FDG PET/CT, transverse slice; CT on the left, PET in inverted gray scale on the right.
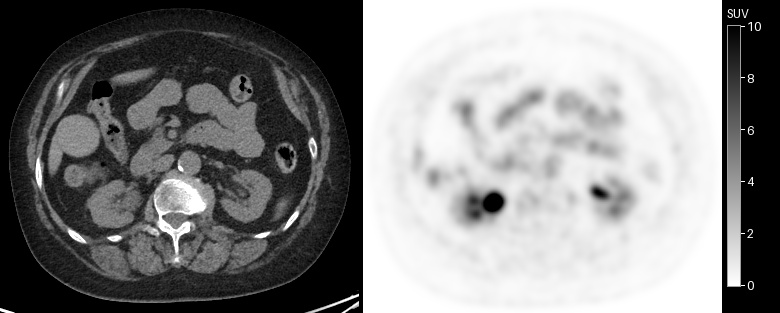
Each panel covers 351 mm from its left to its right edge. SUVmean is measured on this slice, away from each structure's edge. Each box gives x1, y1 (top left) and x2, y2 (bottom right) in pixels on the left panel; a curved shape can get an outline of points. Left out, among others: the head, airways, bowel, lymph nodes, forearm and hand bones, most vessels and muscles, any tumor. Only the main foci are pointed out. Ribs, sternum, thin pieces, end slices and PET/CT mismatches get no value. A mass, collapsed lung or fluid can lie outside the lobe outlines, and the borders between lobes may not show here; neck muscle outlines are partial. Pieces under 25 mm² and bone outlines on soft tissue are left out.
Abdomen.
On this slice:
- Left kidney: x1=220 y1=170 x2=272 y2=222; SUVmean 3.5
- Right kidney: x1=86 y1=179 x2=133 y2=226; SUVmean 4.8
- Liver: x1=48 y1=115 x2=99 y2=174 and x1=113 y1=69 x2=153 y2=83
- Pancreas: x1=140 y1=127 x2=173 y2=157; SUVmean 1.9
- Spleen: x1=274 y1=199 x2=287 y2=217
- Stomach: x1=134 y1=79 x2=181 y2=123; SUVmean 3.1; within 1 cm of its outline or inside it: peak SUV 4.8 in this picture
- Aorta: x1=179 y1=152 x2=201 y2=174; SUVmean 2.7
- Inferior vena cava: x1=153 y1=155 x2=173 y2=171; SUVmean 2.2
- Left deep back muscles: x1=182 y1=235 x2=257 y2=271; SUVmean 0.8
- Right deep back muscles: x1=96 y1=237 x2=170 y2=275; SUVmean 0.8
- Left psoas: x1=206 y1=206 x2=210 y2=217
- Right psoas: x1=145 y1=202 x2=152 y2=218
- Vertebra: x1=154 y1=179 x2=203 y2=251 and x1=145 y1=227 x2=158 y2=235; SUVmean 1.9
- Right ribs: x1=36 y1=160 x2=41 y2=187 and x1=68 y1=230 x2=84 y2=242 and x1=108 y1=236 x2=120 y2=240
- Left ribs: x1=310 y1=140 x2=316 y2=157 and x1=284 y1=212 x2=297 y2=229 and x1=254 y1=232 x2=268 y2=237
On PET there is increased uptake at x1=227 y1=185 x2=248 y2=200 and x1=247 y1=193 x2=264 y2=214, in or next to the left kidney (highest among them: peak above SUV 10, the top of the scale). Increased uptake in or close to the right kidney lies at x1=100 y1=190 x2=142 y2=221; peak above SUV 10, the top of the scale.